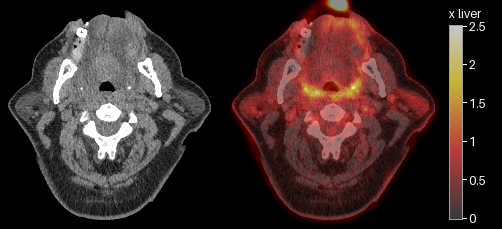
[18F]FDG PET/CT, transverse slice; CT on the left, PET fused with CT on the right.
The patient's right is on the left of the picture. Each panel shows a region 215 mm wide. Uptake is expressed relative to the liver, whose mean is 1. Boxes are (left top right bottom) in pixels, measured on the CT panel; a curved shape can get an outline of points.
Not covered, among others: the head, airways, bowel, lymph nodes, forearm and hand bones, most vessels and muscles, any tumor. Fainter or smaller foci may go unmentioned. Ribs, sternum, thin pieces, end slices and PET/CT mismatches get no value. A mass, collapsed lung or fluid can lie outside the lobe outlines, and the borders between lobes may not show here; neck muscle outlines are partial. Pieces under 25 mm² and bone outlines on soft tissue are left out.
Level of the upper cervical spine.
Cervical vertebra, (96 104 120 120) and (81 112 86 120) and (130 113 135 122) and outline 91,121 103,137 117,133 123,123 128,123 131,128 117,141 113,158 107,153 98,157 97,142 84,132, mean uptake 0.5 times the liver's.
A focus of increased uptake lies at the level of the upper neck, over 4 cm in front of the spine, near the midline, at (103 0 123 11); peak above 2.5 times the liver's mean, the top of the scale. There is a focus of increased uptake at the level of the upper neck, left of the midline, in front of the spine (peak uptake 2.1 times the liver's mean), at (106 79 136 98). There is a focus of increased uptake at the level of the upper neck, right of the midline, in front of the spine (peak uptake 2.1 times the liver's mean), at (79 84 100 96).